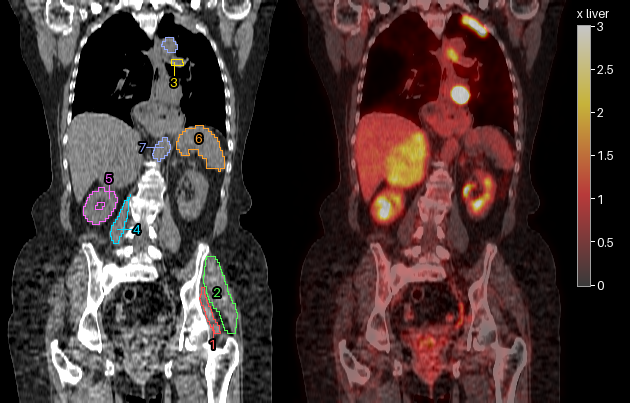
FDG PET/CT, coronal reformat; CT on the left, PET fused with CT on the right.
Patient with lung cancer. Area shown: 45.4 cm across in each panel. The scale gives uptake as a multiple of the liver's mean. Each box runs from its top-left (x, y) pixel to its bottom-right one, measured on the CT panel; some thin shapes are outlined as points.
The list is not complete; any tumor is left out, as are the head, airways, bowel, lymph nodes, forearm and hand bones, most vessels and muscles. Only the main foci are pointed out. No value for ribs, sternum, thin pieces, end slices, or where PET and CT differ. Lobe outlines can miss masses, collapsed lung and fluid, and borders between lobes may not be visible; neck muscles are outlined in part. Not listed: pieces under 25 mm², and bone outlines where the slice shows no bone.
The plane lies in the middle of the trunk.
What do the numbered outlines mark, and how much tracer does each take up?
1: left gluteus minimus, mean uptake 0.2 times the liver's
2: left gluteus medius, mean uptake 0.2 times the liver's
3: pulmonary artery
4: right psoas, mean uptake 0.4 times the liver's
5: right kidney, mean uptake 1.9 times the liver's
6: spleen, mean uptake 0.6 times the liver's
7: aorta, mean uptake 0.8 times the liver's
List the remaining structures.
Left adrenal gland: (172, 159) to (177, 168)
Left kidney: (178, 169) to (208, 221); mean uptake 1.4 times the liver's
Liver: (67, 112) to (137, 202); here 1.1 times the whole liver's mean
Left lower lobe: (181, 84) to (224, 133) and (215, 125) to (218, 127); mean uptake 0.3 times the liver's
Right lower lobe: outline (144, 56) (148, 59) (148, 65) (151, 66) (150, 93) (148, 94) (148, 99) (141, 99) (140, 102) (136, 102) (135, 105) (131, 106) (131, 124) (127, 124) (118, 115) (109, 115) (108, 111) (88, 111) (87, 108) (85, 111) (80, 111) (80, 109) (85, 109) (86, 106) (93, 106) (94, 103) (102, 103) (111, 93) (114, 83) (113, 72) (116, 66) (131, 66) (132, 62) (140, 62) and (74, 112) to (77, 115); mean uptake 0.4 times the liver's
Left upper lobe: (158, 16) to (224, 96) and (186, 72) to (188, 77); mean uptake 0.3 times the liver's
Right upper lobe: (85, 12) to (148, 65); mean uptake 0.3 times the liver's
Pancreas: (191, 162) to (194, 168)
Right gluteus maximus: (48, 281) to (61, 336); mean uptake 0.2 times the liver's
Right gluteus medius: (66, 250) to (85, 302); mean uptake 0.3 times the liver's
Left psoas: (160, 200) to (178, 249); mean uptake 0.2 times the liver's
Left iliacus: (183, 262) to (193, 277)
Left ilium and acetabulum: (179, 244) to (208, 349); mean uptake 0.4 times the liver's
Left inferior pubic (ischiopubic) ramus: (163, 362) to (170, 377)
Right ilium and acetabulum: (78, 244) to (104, 352); mean uptake 0.5 times the liver's
Right inferior pubic (ischiopubic) ramus: (105, 359) to (113, 374)
Sacrum: (103, 262) to (156, 293); mean uptake 0.6 times the liver's
Left clavicle: (192, 0) to (199, 8)
Right clavicle: (91, 3) to (100, 11)
Left femur: (190, 328) to (238, 402); mean uptake 0.2 times the liver's
Right femur: (51, 341) to (81, 383); mean uptake 0.4 times the liver's
Left humerus: (222, 0) to (249, 18); mean uptake 0.2 times the liver's
Right humerus: (46, 0) to (73, 30); mean uptake 0.2 times the liver's
Left scapula: (209, 0) to (216, 5)
Right scapula: (80, 9) to (85, 18) and (64, 28) to (71, 33)
Vertebrae (parts of 9 levels): (135, 0) to (141, 2) and (151, 0) to (155, 2) and (125, 0) to (140, 8) and (152, 0) to (168, 8) and (139, 16) to (156, 30) and (146, 31) to (152, 33) and (143, 169) to (162, 180) and (135, 184) to (164, 205) and (130, 203) to (158, 221) and (125, 228) to (134, 236) and (149, 228) to (156, 236) and (117, 247) to (131, 255) and (132, 247) to (160, 261); mean uptake 0.6 times the liver's
Right ribs: (115, 0) to (125, 8) and (133, 12) to (137, 18) and (91, 25) to (100, 30) and (81, 37) to (85, 46) and (75, 53) to (79, 61) and (72, 69) to (77, 77) and (70, 81) to (74, 90) and (69, 94) to (73, 102) and (67, 112) to (71, 124) and (64, 134) to (66, 143) and (64, 159) to (66, 168) and (67, 184) to (70, 190)
Left ribs: (169, 0) to (181, 11) and (157, 12) to (162, 21) and (197, 25) to (205, 33) and (211, 41) to (215, 49) and (218, 59) to (222, 68) and (222, 75) to (226, 80) and (225, 91) to (229, 96) and (225, 106) to (230, 115) and (226, 122) to (229, 130) and (228, 141) to (232, 149) and (227, 162) to (230, 171) and (221, 191) to (224, 196)
On PET there is increased uptake at (176, 184) to (183, 196), (185, 200) to (194, 208) and (198, 181) to (200, 183), in or next to the left kidney (highest among them: peak above 3 times the liver's mean, the top of the scale). On PET there is increased uptake at (89, 197) to (102, 218) and (106, 197) to (110, 202), in or next to the right kidney (highest among them: peak above 3 times the liver's mean, the top of the scale).
Focal uptake in the chest, left of the midline, next to the left lower lobe, at (162, 84) to (182, 105): peak above 3 times the liver's mean, the top of the scale. A focus of increased uptake lies in the left lung field, in or next to the left upper lobe, at (173, 16) to (199, 36); peak above 3 times the liver's mean, the top of the scale. There is a focus of increased uptake in the lower chest or upper abdomen, right of the midline (peak uptake 2.5 times the liver's mean), at (122, 134) to (135, 161). There is a focus of increased uptake in the chest, left of the midline, next to the aorta (peak uptake 2.4 times the liver's mean), at (161, 50) to (168, 58). There is a focus of increased uptake in the lower chest or upper abdomen, right of the midline (peak uptake 2.2 times the liver's mean), at (114, 147) to (120, 155).
There is increased uptake at (102, 162) to (116, 180) and (124, 169) to (128, 174) (brightest of these: peak uptake 2.5 times the liver's mean).